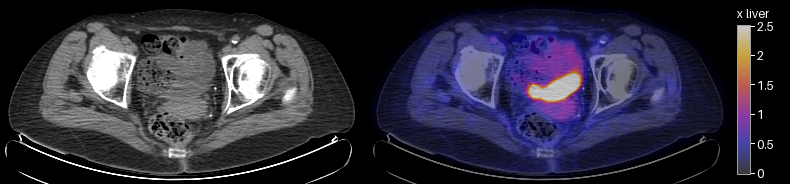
FDG PET/CT, transverse slice; CT on the left, PET fused with CT on the right.
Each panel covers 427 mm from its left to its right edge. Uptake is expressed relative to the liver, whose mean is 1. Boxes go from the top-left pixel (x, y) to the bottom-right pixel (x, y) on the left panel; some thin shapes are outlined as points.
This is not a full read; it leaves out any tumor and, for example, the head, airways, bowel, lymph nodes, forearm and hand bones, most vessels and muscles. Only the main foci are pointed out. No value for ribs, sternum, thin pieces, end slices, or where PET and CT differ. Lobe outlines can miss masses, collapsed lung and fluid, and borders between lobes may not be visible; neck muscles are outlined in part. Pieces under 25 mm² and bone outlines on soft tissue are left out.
Pelvis.
Urinary bladder (187, 76) to (209, 93): peak over 2.5 x liver, where the scale ends. Left external iliac or femoral artery: (231, 36) to (239, 44). Right external iliac or femoral artery at (122, 37) to (129, 43). Left external iliac or femoral vein at (222, 45) to (230, 54). Right external iliac or femoral vein at (128, 43) to (136, 52). Left gluteus maximus outline (302, 101) (307, 103) (308, 112) (296, 123) (241, 137) (214, 149) (204, 147) (204, 143) (215, 132) (232, 122): mean uptake 0.3 times the liver's. Right gluteus maximus outline (49, 93) (63, 103) (109, 115) (130, 124) (151, 145) (152, 150) (142, 151) (95, 129) (66, 126) (51, 121) (43, 110): mean uptake 0.3 times the liver's. Left gluteus medius: (292, 62) to (306, 85). Right gluteus medius (45, 43) to (75, 99): mean uptake 0.3 times the liver's. Left gluteus minimus at (278, 51) to (286, 82). Right gluteus minimus: (72, 45) to (93, 94). Left iliopsoas, (236, 34) to (263, 54), mean uptake 0.2 times the liver's. The right iliopsoas is at (95, 28) to (126, 52), mean uptake 0.3 times the liver's. Left hip bone around the acetabulum, (222, 55) to (261, 113), mean uptake 0.2 times the liver's. Right ilium and acetabulum, (89, 46) to (134, 107), mean uptake 0.2 times the liver's. Coccyx or lowest sacrum at (165, 149) to (185, 156). The left femur is at (238, 58) to (270, 94) and (285, 91) to (291, 100), mean uptake 0.1 times the liver's. The right femur is at (91, 60) to (115, 84).
Increased uptake in or close to the urinary bladder lies at (161, 73) to (212, 100); peak over 2.5 x liver, where the scale ends.